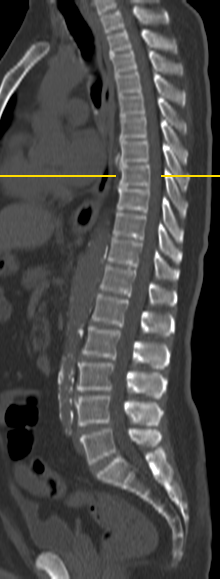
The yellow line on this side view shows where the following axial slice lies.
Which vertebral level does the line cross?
The slice is at T8.
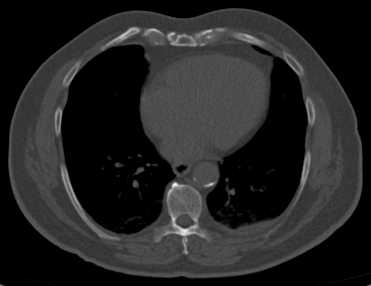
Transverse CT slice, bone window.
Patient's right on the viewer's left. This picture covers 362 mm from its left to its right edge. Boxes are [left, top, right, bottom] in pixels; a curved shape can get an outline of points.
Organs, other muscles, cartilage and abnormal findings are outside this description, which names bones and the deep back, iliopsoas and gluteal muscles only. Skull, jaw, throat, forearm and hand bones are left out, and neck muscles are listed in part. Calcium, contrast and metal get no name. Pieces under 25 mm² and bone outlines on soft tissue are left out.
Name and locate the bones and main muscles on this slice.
The part of T7 is at [182, 237, 187, 253]. T8 at [154, 184, 211, 241]. The left rib 5 is at [256, 39, 264, 45]. Left rib 6 at [283, 52, 302, 75]. Left rib 7 at [306, 99, 315, 125]. Left rib 8 at [292, 152, 310, 205]. Right rib 5: [102, 42, 110, 50]. Right rib 6: [63, 62, 79, 87]. The right rib 7 is at [55, 108, 61, 136]. Right rib 8: outline 62,166 67,171 71,190 88,221 102,233 119,239 98,235 80,216 66,190. Sternum at [170, 34, 197, 45]. The left paraspinal muscles are at [189, 237, 230, 259]. Right paraspinal muscles at [137, 236, 179, 258].